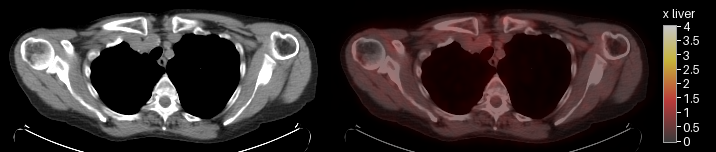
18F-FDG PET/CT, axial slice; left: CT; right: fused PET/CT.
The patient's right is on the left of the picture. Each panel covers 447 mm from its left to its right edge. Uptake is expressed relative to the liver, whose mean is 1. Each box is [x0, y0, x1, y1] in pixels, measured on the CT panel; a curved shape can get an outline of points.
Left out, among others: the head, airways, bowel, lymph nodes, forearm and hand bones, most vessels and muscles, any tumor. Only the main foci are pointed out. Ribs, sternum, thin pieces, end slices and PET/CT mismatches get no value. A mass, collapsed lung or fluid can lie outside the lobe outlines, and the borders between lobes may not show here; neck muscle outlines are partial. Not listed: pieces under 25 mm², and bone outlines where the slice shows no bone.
Chest.
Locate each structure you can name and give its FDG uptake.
[{"structure": "left upper lobe", "location": "[167, 35, 238, 116]", "uptake": "mean uptake 0.2 times the liver's"}, {"structure": "right upper lobe", "location": "[91, 43, 163, 113]", "uptake": "mean uptake 0.2 times the liver's"}, {"structure": "left deep back muscles", "location": "[168, 113, 185, 127]", "uptake": "mean uptake 0.4 times the liver's"}, {"structure": "right deep back muscles", "location": "[141, 112, 160, 126]", "uptake": "mean uptake 0.4 times the liver's"}, {"structure": "left clavicle", "location": "[171, 17, 196, 31]", "uptake": "mean uptake 0.5 times the liver's"}, {"structure": "right clavicle", "location": "[104, 18, 146, 34]", "uptake": "mean uptake 0.5 times the liver's"}, {"structure": "left humerus", "location": "[269, 32, 298, 59]", "uptake": "mean uptake 0.3 times the liver's"}, {"structure": "right humerus", "location": "[21, 38, 54, 69]", "uptake": "mean uptake 0.2 times the liver's"}, {"structure": "left scapula", "location": "outline 265,55 271,57 275,63 268,80 258,85 249,103 237,117 225,123 242,107 254,89"}, {"structure": "right scapula", "location": "outline 55,55 68,62 68,77 73,91 87,104 98,110 104,116 104,120 77,100 55,72 47,71 and [62, 40, 73, 58]", "uptake": "mean uptake 0.4 times the liver's"}, {"structure": "vertebrae (parts of two levels)", "location": "[155, 76, 175, 93] and outline 159,94 162,94 158,99 158,104 162,108 167,108 171,104 170,98 165,94 172,94 178,107 165,119 155,110 144,109 145,106 153,103", "uptake": "mean uptake 0.6 times the liver's"}, {"structure": "right ribs", "location": "[107, 39, 120, 47] and [89, 52, 98, 60] and [86, 67, 90, 77] and [89, 85, 97, 97] and [148, 97, 153, 102] and [105, 109, 139, 120]"}, {"structure": "left ribs", "location": "[195, 29, 208, 36] and [218, 30, 229, 39] and [236, 44, 242, 54] and [240, 64, 244, 76] and [227, 89, 239, 107] and [175, 96, 179, 103] and [183, 113, 200, 120]"}]